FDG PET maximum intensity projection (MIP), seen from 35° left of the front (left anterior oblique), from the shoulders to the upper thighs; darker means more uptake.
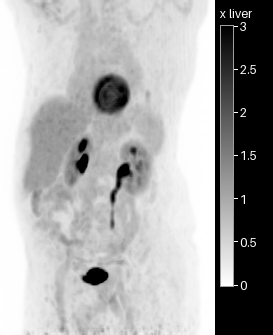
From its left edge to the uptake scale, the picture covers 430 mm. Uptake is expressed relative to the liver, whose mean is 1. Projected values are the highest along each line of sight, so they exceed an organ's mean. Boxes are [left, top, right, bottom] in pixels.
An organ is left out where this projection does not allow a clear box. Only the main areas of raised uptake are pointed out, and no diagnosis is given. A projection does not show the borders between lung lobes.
Heart, [63, 69, 131, 115], peak above 3 times the liver's mean, the top of the scale. Liver, [20, 94, 97, 198], projected value about 1.1 x the liver's mean. Spleen [119, 104, 164, 158]: projected value about 0.8 x the liver's mean. The right kidney is at [59, 134, 95, 193], peak above 3 times the liver's mean, the top of the scale. The left kidney is at [113, 139, 153, 200], peak above 3 times the liver's mean, the top of the scale. The urinary bladder is at [77, 267, 111, 288], peak above 3 times the liver's mean, the top of the scale.